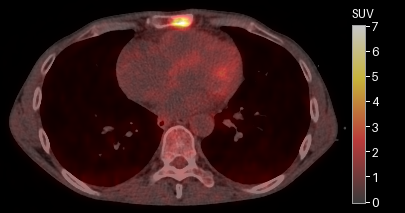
18F-FDG PET/CT, transverse slice; PET fused with CT.
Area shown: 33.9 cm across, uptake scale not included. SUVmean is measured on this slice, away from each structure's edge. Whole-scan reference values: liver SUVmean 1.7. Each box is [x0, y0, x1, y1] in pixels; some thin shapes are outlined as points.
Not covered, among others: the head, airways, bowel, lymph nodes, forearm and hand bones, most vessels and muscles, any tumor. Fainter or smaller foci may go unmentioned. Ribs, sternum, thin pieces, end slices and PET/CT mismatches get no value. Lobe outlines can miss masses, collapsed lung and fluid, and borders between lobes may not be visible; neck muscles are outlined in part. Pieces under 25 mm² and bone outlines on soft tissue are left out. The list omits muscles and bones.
Thoracic level.
[{"structure": "lower lobe of the left lung", "location": "[202, 96, 309, 183]", "uptake": "mean SUV 0.6, well below the liver"}, {"structure": "lower lobe of the right lung", "location": "[42, 94, 161, 186]", "uptake": "mean SUV 0.6, well below the liver"}, {"structure": "middle lobe of the right lung", "location": "[40, 31, 132, 112]", "uptake": "mean SUV 0.4, well below the liver"}, {"structure": "upper lobe of the left lung", "location": "[223, 27, 307, 101]", "uptake": "mean SUV 0.4, well below the liver"}, {"structure": "heart muscle", "location": "outline 216,40 233,43 241,54 241,82 226,96 213,93 233,75 233,59 226,50 214,50 199,61 188,62 173,72 183,57", "uptake": "mean SUV 1.5, similar to the liver"}, {"structure": "left atrium", "location": "[156, 82, 209, 116]", "uptake": "mean SUV 0.9, below the liver"}, {"structure": "right atrium", "location": "[116, 51, 169, 102]", "uptake": "mean SUV 0.9, below the liver"}, {"structure": "left ventricle", "location": "[174, 51, 232, 92]", "uptake": "mean SUV 1.5, similar to the liver"}, {"structure": "right ventricle", "location": "[145, 30, 216, 70]", "uptake": "mean SUV 1.0, below the liver"}, {"structure": "aorta", "location": "[190, 113, 213, 136]", "uptake": "mean SUV 1.0, below the liver"}]
A focus of increased uptake lies in the sternum, at [172, 18, 190, 26]; SUV up to 6.7 here.